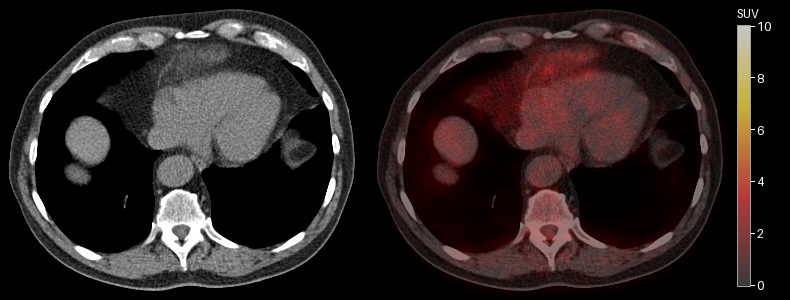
18F-FDG PET/CT, axial view; left: CT; right: fused PET/CT.
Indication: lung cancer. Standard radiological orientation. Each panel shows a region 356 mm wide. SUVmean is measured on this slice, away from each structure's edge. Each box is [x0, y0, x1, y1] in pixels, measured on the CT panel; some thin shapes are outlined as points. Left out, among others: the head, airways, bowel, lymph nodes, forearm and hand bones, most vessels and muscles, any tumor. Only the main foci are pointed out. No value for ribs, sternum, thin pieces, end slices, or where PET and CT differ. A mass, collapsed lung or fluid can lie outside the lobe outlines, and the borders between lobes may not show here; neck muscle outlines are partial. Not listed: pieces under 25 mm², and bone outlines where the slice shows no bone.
Lower chest and upper abdomen.
Liver [67, 118, 108, 161] and [70, 170, 82, 178]: SUVmean about 1.5. Left lower lobe, [203, 107, 332, 246], SUVmean about 0.2. Right lower lobe [36, 102, 160, 252]: SUVmean about 0.4. Right middle lobe outline 136,51 149,51 151,57 104,84 91,103 63,112 44,113 53,96 79,70 109,54: SUVmean about 0.3. Left upper lobe at [286, 62, 316, 93]. Myocardium [209, 87, 280, 164]: SUVmean about 0.9. The right atrium is at [152, 98, 192, 144], SUVmean about 1.4. Left ventricle: [227, 110, 262, 147]. Right ventricle, [172, 71, 263, 137], SUVmean about 1.3. The aorta is at [156, 156, 192, 186], SUVmean about 1.2. The inferior vena cava is at [147, 127, 174, 149]. Left deep back muscles, [189, 247, 249, 272], SUVmean about 0.8. The right deep back muscles are at [113, 250, 177, 274], SUVmean about 0.9. Sternum: [179, 32, 204, 37]. The vertebrae (parts of two levels) are at [156, 190, 203, 240] and outline 190,239 195,239 197,243 189,248 185,256 185,266 183,266 178,255 167,246 166,241 172,241 183,247, SUVmean about 1.5. Right ribs: [72, 53, 95, 72] and [39, 93, 51, 112] and [30, 141, 37, 164] and [33, 191, 47, 219] and [146, 224, 158, 242] and [76, 246, 100, 259]. Left ribs: [293, 59, 307, 71] and [323, 93, 331, 109] and [332, 135, 339, 153] and [324, 179, 334, 205] and [203, 220, 235, 246] and [273, 233, 303, 252].